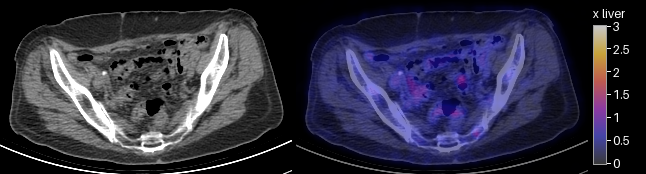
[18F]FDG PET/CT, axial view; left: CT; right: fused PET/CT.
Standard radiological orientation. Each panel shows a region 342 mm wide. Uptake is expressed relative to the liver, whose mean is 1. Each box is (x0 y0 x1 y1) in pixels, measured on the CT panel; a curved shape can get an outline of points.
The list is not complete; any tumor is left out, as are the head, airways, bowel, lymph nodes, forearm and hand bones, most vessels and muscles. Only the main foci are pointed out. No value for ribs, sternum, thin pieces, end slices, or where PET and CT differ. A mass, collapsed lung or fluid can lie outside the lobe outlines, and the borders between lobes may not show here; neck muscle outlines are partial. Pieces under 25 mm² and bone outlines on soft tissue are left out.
Pelvic level.
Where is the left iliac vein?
At (186 66 194 77).
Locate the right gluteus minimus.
Outline 42,51 47,53 53,76 66,92 68,99 58,93 47,80 41,62.
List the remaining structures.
Sacrum: outline 103,109 131,140 138,139 143,132 158,132 168,136 187,118 190,129 179,141 158,150 144,151 126,147 113,139 112,126
Left ilium: outline 223,34 227,38 228,47 226,66 209,102 192,120 190,126 189,114 198,102 201,76 213,59; mean uptake 0.5 times the liver's
Right gluteus medius: outline 34,53 38,56 39,74 43,82 73,107 79,116 39,106 29,100 23,80 27,59; mean uptake 0.3 times the liver's
Right ilium: outline 51,49 58,54 70,76 89,92 103,112 111,127 111,138 85,119 70,95 57,81 50,57; mean uptake 0.5 times the liver's
Left iliopsoas: outline 220,26 224,29 214,52 207,65 199,70 191,63 190,54 194,50 206,51; mean uptake 0.3 times the liver's
Right gluteus maximus: outline 38,110 66,116 98,137 115,144 121,151 95,146 55,132 40,120; mean uptake 0.3 times the liver's
Left gluteus minimus: (221 33 238 80)
Right iliopsoas: outline 59,50 76,68 89,67 92,70 93,74 88,85 79,84 71,76; mean uptake 0.4 times the liver's
Left gluteus maximus: outline 246,88 249,93 245,108 239,116 194,141 187,141 225,101; mean uptake 0.2 times the liver's
Left iliac artery: (186 62 190 68)
Right iliac vein: (93 76 102 88)
Right iliac artery: (96 70 111 87)
Left gluteus medius: (217 31 260 99); mean uptake 0.3 times the liver's